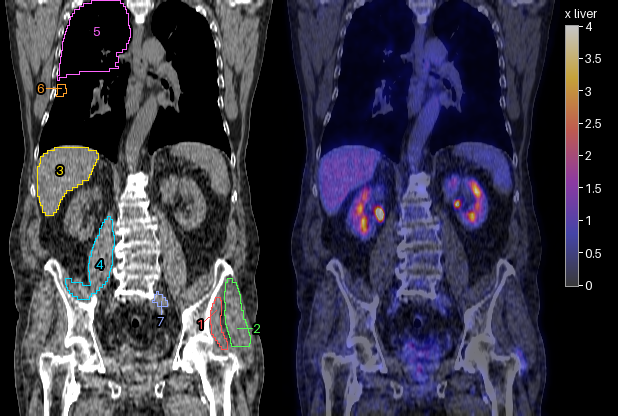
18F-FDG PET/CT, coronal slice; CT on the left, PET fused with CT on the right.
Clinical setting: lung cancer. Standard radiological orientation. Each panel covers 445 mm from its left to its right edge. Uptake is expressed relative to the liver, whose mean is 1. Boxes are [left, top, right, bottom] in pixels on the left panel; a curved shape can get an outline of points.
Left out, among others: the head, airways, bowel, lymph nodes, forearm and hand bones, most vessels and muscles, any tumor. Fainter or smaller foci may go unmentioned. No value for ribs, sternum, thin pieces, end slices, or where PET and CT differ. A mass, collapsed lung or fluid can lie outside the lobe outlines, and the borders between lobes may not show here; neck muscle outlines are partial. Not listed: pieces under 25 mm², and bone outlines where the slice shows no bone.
The plane lies in the middle of the trunk.
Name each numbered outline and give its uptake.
1: left gluteus minimus, about 0.2 x liver
2: left gluteus medius, about 0.2 x liver
3: liver, mean uptake on this slice 1.1 times the whole liver's mean
4: right iliopsoas muscle, about 0.2 x liver
5: upper lobe of the right lung, about 0.2 x liver
6: middle lobe of the right lung
7: left iliac vein
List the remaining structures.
Right adrenal: [100, 160, 105, 168]
Left kidney: [160, 175, 205, 230]; about 1.4 x liver
Right kidney: [64, 188, 101, 240]; about 1.5 x liver
Lower lobe of the left lung: [149, 72, 229, 155]; about 0.2 x liver
Lower lobe of the right lung: [39, 66, 128, 162] and [105, 97, 106, 102]; about 0.2 x liver
Upper lobe of the left lung: [152, 0, 216, 77]; about 0.2 x liver
Spleen: [170, 141, 229, 193]; about 0.6 x liver
Aorta: [125, 94, 156, 171] and [143, 41, 164, 62]; about 0.7 x liver
Pulmonary artery: [157, 63, 178, 87]; about 0.6 x liver
Right gluteus medius: [25, 272, 52, 359]; about 0.3 x liver
Right gluteus minimus: [46, 294, 67, 349]; about 0.3 x liver
Left iliopsoas muscle: outline 154,206 167,222 169,230 172,231 173,237 178,244 183,260 184,287 186,290 191,287 193,282 197,282 198,278 205,278 206,275 210,275 213,278 210,290 200,296 197,302 193,302 188,309 180,309 176,297 173,296 165,281 162,244 158,234 159,219 154,215; about 0.2 x liver
Left iliac bone and acetabulum: outline 217,260 224,260 232,269 232,274 226,275 210,307 208,331 212,338 212,343 208,343 207,346 205,343 202,346 200,343 199,346 192,346 188,352 184,353 183,359 188,363 188,371 185,371 184,368 173,368 182,334 184,310 188,310 189,307 193,306 193,303 202,300 213,287 214,269; about 0.2 x liver
Left ischiopubic ramus: [154, 382, 164, 396]
Right iliac bone and acetabulum: outline 48,260 55,260 58,263 63,287 66,288 71,297 75,297 76,300 82,300 83,303 91,303 93,297 91,327 104,371 97,371 96,368 94,371 87,371 85,365 86,353 79,346 74,346 72,349 71,346 67,346 65,343 68,331 67,310 64,300 53,281 53,275 49,271 45,271; about 0.3 x liver
Right ischiopubic ramus and ischium: [109, 382, 120, 396]
Left femur: [183, 341, 237, 415]; about 0.1 x liver
Right femur: [40, 341, 89, 415]; about 0.2 x liver
Left humerus: [231, 0, 251, 2]
Left scapula: [232, 3, 235, 5]
Right scapula: [38, 0, 47, 2]
Vertebrae (parts of 8 levels): [127, 0, 150, 5] and [131, 9, 147, 21] and [129, 175, 132, 177] and [134, 175, 143, 177] and [121, 175, 147, 199] and [116, 203, 150, 224] and [116, 225, 158, 249] and [116, 250, 159, 271] and [114, 269, 157, 296]; about 0.5 x liver
Right ribs: [72, 0, 81, 8] and [64, 13, 68, 18] and [59, 28, 63, 37] and [56, 47, 59, 55] and [52, 66, 58, 77] and [50, 88, 55, 99] and [42, 113, 47, 124] and [34, 147, 38, 159] and [31, 185, 34, 196]
Left ribs: [196, 6, 205, 15] and [211, 22, 216, 30] and [214, 41, 219, 49] and [217, 56, 221, 68] and [217, 75, 223, 87] and [217, 97, 222, 108] and [224, 122, 229, 133] and [230, 153, 235, 165] and [232, 191, 236, 202]
On PET there is increased uptake at [172, 200, 178, 209], [186, 213, 193, 221] and [189, 181, 198, 196], in or next to the left kidney (brightest of these: peak above the display maximum of 4 x liver). On PET there is increased uptake at [74, 203, 85, 230], [80, 191, 84, 199] and [91, 206, 101, 221], in or next to the right kidney (brightest of these: peak above the display maximum of 4 x liver).